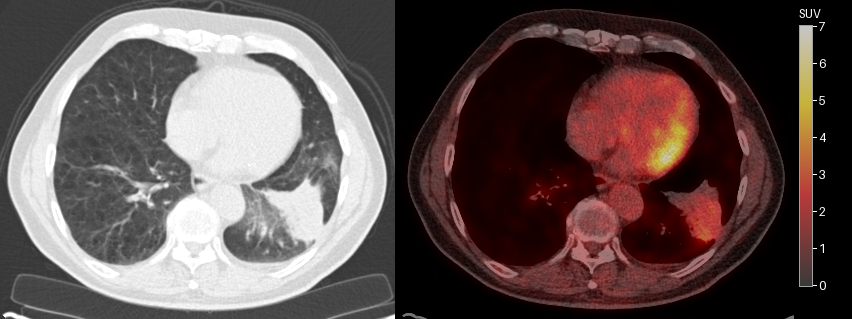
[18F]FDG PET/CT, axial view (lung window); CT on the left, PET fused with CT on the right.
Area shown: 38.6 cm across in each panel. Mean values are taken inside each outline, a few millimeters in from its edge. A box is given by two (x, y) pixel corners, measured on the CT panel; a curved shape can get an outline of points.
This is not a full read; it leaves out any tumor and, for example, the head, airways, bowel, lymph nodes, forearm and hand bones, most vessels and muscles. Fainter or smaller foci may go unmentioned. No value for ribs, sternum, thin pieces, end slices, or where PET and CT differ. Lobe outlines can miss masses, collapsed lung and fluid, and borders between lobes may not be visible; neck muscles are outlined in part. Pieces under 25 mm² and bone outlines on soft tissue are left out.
Chest.
[{"structure": "lower lobe of the left lung", "location": "(223, 184)-(306, 261) and outline (306, 156) (316, 159) (330, 175) (339, 175) (336, 202) (325, 223) (320, 184) (311, 184) (306, 175) (292, 190) (255, 189) (251, 185) (268, 176) (287, 159)", "uptake": "mean SUV 0.6"}, {"structure": "lower lobe of the right lung", "location": "(53, 130)-(192, 264)", "uptake": "mean SUV 0.6"}, {"structure": "middle lobe of the right lung", "location": "(58, 39)-(199, 147)", "uptake": "mean SUV 0.4"}, {"structure": "upper lobe of the left lung", "location": "outline (249, 53) (279, 54) (302, 68) (316, 84) (331, 111) (334, 132) (342, 151) (339, 174) (327, 172) (314, 157) (289, 158) (301, 137) (303, 105) (300, 95) (288, 78) (247, 57)", "uptake": "mean SUV 0.5"}, {"structure": "spleen", "location": "(290, 191)-(312, 207)"}, {"structure": "heart muscle", "location": "outline (264, 74) (279, 74) (294, 85) (302, 105) (302, 117) (296, 140) (283, 160) (265, 174) (252, 174) (247, 167) (265, 161) (286, 138) (293, 112) (287, 88) (279, 81) (261, 84) (254, 91) (245, 115) (229, 131) (225, 141) (221, 128) (244, 90)", "uptake": "mean SUV 2.6"}, {"structure": "left atrium", "location": "(209, 144)-(245, 174)", "uptake": "mean SUV 1.9"}, {"structure": "right atrium", "location": "(164, 96)-(220, 160)", "uptake": "mean SUV 1.6"}, {"structure": "left ventricle", "location": "(226, 82)-(292, 166)", "uptake": "mean SUV 3.0"}, {"structure": "right ventricle", "location": "(195, 67)-(263, 130)", "uptake": "mean SUV 1.8"}, {"structure": "aorta", "location": "(210, 185)-(245, 221)", "uptake": "mean SUV 1.7"}, {"structure": "left paraspinal muscles", "location": "(198, 264)-(254, 292)", "uptake": "mean SUV 1.1"}, {"structure": "right paraspinal muscles", "location": "(133, 262)-(186, 287)", "uptake": "mean SUV 1.0"}, {"structure": "sternum", "location": "(192, 41)-(208, 50)"}, {"structure": "vertebrae (parts of three levels)", "location": "(181, 236)-(209, 241) and (173, 244)-(188, 254) and (201, 247)-(212, 255) and outline (173, 252) (192, 259) (210, 255) (214, 255) (215, 258) (211, 261) (196, 264) (192, 272) (185, 261) (173, 258) and (190, 281)-(195, 287)"}, {"structure": "right ribs", "location": "(58, 81)-(75, 114) and (46, 145)-(54, 175) and (52, 202)-(66, 237) and (152, 235)-(174, 262) and (87, 261)-(118, 277)"}, {"structure": "left ribs", "location": "(276, 41)-(296, 58) and (320, 82)-(336, 103) and (338, 131)-(348, 155) and (338, 178)-(346, 204) and (213, 238)-(229, 263) and (270, 250)-(314, 277)"}]